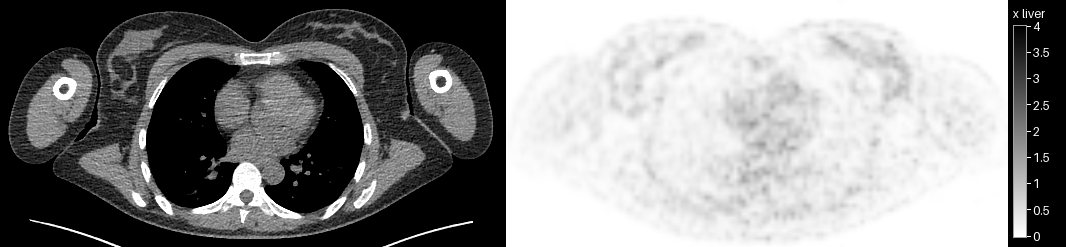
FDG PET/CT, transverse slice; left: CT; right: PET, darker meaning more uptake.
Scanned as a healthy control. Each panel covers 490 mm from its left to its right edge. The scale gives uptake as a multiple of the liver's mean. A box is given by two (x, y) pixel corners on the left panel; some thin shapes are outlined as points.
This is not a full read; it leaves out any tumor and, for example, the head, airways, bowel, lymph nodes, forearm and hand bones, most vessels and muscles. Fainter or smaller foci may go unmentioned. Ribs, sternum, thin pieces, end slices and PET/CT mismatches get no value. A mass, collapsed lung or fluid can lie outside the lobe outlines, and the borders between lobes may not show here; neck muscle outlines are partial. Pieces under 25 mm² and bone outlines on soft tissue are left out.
Thoracic level.
Left lower lobe, (265, 143)-(360, 213), mean uptake 0.3 times the liver's. Right lower lobe, (149, 140)-(234, 207), mean uptake 0.3 times the liver's. Right middle lobe (146, 59)-(237, 155): mean uptake 0.2 times the liver's. Left upper lobe (294, 62)-(363, 149): mean uptake 0.2 times the liver's. The myocardium is at (271, 92)-(319, 137), mean uptake 0.6 times the liver's. The left atrium is at (233, 126)-(292, 159), mean uptake 0.8 times the liver's. The right atrium is at (214, 83)-(249, 130), mean uptake 0.7 times the liver's. Left ventricle at (270, 109)-(296, 133). The right ventricle is at (250, 72)-(303, 105), mean uptake 0.8 times the liver's. The aorta is at (263, 162)-(285, 185) and (249, 108)-(269, 129), mean uptake 0.8 times the liver's. Left deep back muscles, (247, 211)-(283, 228), mean uptake 0.4 times the liver's. Right deep back muscles, (208, 209)-(239, 227), mean uptake 0.4 times the liver's. Left humerus, (429, 70)-(451, 92), mean uptake 0.2 times the liver's. Right humerus, (53, 77)-(76, 99), mean uptake 0.3 times the liver's. Left scapula at (354, 182)-(374, 207). The right scapula is at (133, 192)-(144, 205). The sternum is at (240, 53)-(272, 64). The vertebrae (parts of two levels) are at outline (242, 163) (250, 163) (259, 172) (258, 196) (272, 214) (259, 205) (250, 205) (254, 192) (249, 188) (238, 194) (243, 204) (233, 204) (222, 210) (234, 194) (233, 174) and (240, 211)-(247, 222). Right ribs: (150, 80)-(166, 107) and (139, 129)-(146, 147) and (142, 161)-(149, 181) and outline (231, 186) (231, 196) (216, 210) (207, 213) (191, 212) (193, 209) (214, 203) and (156, 195)-(172, 213). Left ribs at (330, 63)-(355, 93) and (364, 125)-(370, 144) and (356, 161)-(364, 181) and outline (261, 189) (277, 205) (295, 212) (299, 217) (284, 217) (275, 213) (262, 199) and (322, 197)-(344, 217).